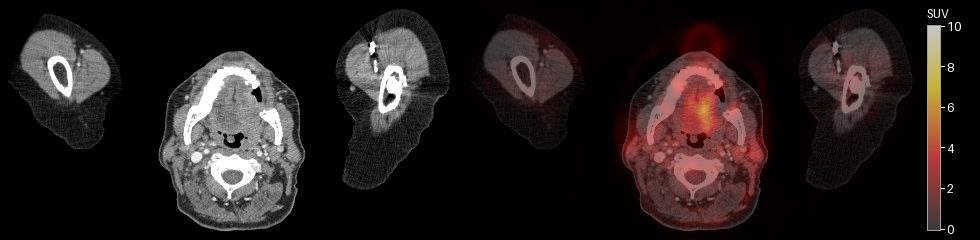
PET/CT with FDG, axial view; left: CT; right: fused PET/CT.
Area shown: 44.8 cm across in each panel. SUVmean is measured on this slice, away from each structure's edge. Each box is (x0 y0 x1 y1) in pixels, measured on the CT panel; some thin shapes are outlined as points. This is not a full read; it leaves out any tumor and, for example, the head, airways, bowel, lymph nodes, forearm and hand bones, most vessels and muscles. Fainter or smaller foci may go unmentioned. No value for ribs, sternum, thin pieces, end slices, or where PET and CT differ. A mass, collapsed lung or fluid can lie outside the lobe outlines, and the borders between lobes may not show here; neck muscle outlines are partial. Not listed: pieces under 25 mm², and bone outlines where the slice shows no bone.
Level of the upper cervical spine.
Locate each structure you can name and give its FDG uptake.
Left humerus (379 66 404 113): mean SUV 1.0. The right humerus is at (48 55 72 97), mean SUV 0.5. Cervical vertebra (211 153 257 197): mean SUV 2.0.
Focal uptake at the level of the upper neck, near the midline, in front of the spine, at (223 94 250 132): SUV up to 6.5 here.